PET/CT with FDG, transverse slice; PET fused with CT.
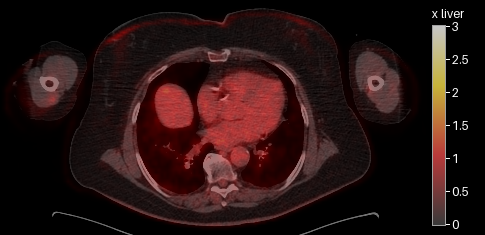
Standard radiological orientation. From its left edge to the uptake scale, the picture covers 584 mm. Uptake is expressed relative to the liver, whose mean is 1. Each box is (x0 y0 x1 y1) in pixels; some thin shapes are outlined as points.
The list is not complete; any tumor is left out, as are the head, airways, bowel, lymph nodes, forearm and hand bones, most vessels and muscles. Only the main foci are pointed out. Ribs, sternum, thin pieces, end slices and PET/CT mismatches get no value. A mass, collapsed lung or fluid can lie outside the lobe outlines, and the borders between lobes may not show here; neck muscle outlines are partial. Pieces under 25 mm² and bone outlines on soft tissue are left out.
Lower chest and upper abdomen.
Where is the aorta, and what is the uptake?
At (217 98 239 118) and (230 146 249 166); mean uptake 0.9 times the liver's.
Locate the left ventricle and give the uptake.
At (240 86 278 128); mean uptake 0.9 times the liver's.
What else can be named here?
Left lower lobe: (241 135 301 186); mean uptake 0.3 times the liver's
Left atrium: (208 118 257 146); mean uptake 1.0 times the liver's
Right humerus: (39 76 58 91); mean uptake 0.3 times the liver's
Right ribs: (149 65 166 81) and (132 103 139 122) and outline 136,153 140,156 146,171 157,187 168,196 162,194 147,180 138,159 136,158
Liver: (155 85 192 126); here 1.0 times the whole liver's mean
Sternum: (208 51 228 60)
Right atrium: (196 85 217 120); mean uptake 0.8 times the liver's
Myocardium: outline 264,80 275,80 281,84 284,88 285,105 276,126 269,131 260,132 258,129 266,125 276,113 279,103 277,88 273,85 264,86 251,106 243,103 243,99 256,84; mean uptake 0.8 times the liver's
Left ribs: (276 64 295 84) and (301 105 308 126) and outline 303,152 303,160 299,171 290,183 284,188 279,189 286,184 288,177 296,167
Left deep back muscles: (229 191 257 201); mean uptake 0.3 times the liver's
Right lower lobe: (137 106 211 193); mean uptake 0.4 times the liver's
Right deep back muscles: (190 193 220 205); mean uptake 0.4 times the liver's
Right ventricle: (221 71 264 98); mean uptake 0.8 times the liver's
Vertebrae (parts of two levels): (209 159 233 182) and (211 185 237 196) and (222 201 225 205); mean uptake 0.4 times the liver's
Left humerus: (367 76 383 90); mean uptake 0.3 times the liver's
Right middle lobe: outline 193,63 208,65 206,75 195,97 198,117 196,127 190,125 194,111 189,96 183,87 174,83 162,84 156,89 153,105 141,108 154,79 173,65; mean uptake 0.2 times the liver's
Left upper lobe: outline 263,62 282,72 294,89 302,122 301,134 270,136 284,120 288,98 279,77; mean uptake 0.3 times the liver's